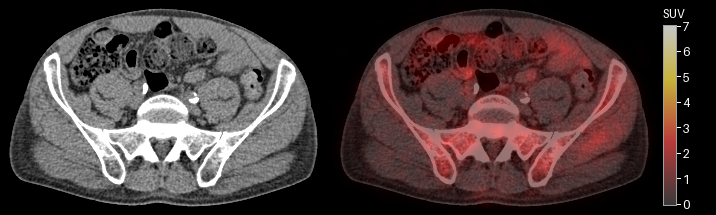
PET/CT with FDG, transverse slice; left: CT; right: fused PET/CT.
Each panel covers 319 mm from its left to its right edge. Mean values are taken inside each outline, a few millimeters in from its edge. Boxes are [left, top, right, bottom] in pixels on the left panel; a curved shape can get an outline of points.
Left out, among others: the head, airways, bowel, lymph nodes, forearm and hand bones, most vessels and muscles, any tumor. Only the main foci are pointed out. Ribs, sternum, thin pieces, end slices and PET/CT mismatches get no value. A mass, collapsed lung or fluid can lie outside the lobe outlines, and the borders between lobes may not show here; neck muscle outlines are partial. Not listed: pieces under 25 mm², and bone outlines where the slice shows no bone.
Pelvis.
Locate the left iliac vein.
At [179, 93, 201, 115].
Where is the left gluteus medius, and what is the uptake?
Outline 298,88 304,96 304,113 297,133 283,146 244,166 228,166 231,157 248,137 280,114; mean SUV 1.3.
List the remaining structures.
Left iliopsoas muscle: [199, 77, 273, 129]; mean SUV 0.6
Right iliac artery: [134, 82, 146, 92]
Vertebra: [137, 96, 186, 113]
Right gluteus maximus: [33, 140, 103, 187]; mean SUV 0.5
Right iliac vein: [130, 93, 143, 107]
Sacrum: [104, 119, 220, 162]; mean SUV 1.8
Left iliac artery: [187, 91, 198, 102]
Left iliac bone: outline 281,59 292,65 295,76 280,106 236,145 224,160 215,183 199,186 197,171 224,131 243,130 267,107; mean SUV 1.7
Right gluteus minimus: [44, 77, 58, 109]
Right iliopsoas muscle: [62, 73, 130, 126]; mean SUV 0.6
Right paraspinal muscles: [128, 163, 156, 190]; mean SUV 0.6
Right iliac bone: outline 53,53 58,53 59,81 70,107 90,127 101,128 104,138 120,157 124,167 121,183 113,183 105,175 96,151 51,93 44,63; mean SUV 1.7
Left paraspinal muscles: [165, 162, 193, 192]; mean SUV 0.6
Right gluteus medius: [30, 87, 96, 161]; mean SUV 0.5
Left gluteus maximus: [221, 154, 290, 190]; mean SUV 0.5